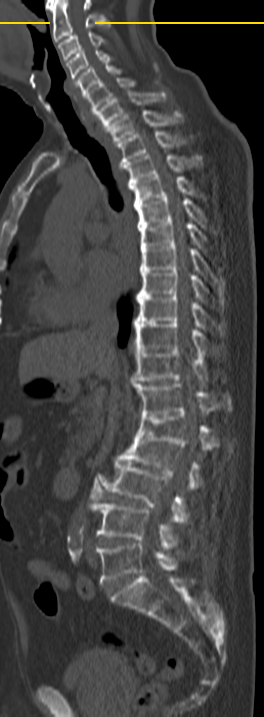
Sagittal CT along the spine; the yellow line, broken over the vertebra, marks the level of the next picture.
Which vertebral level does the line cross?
Level: C2.
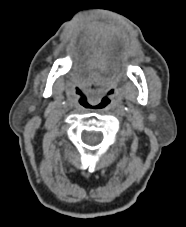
CT, axial slice, soft-tissue window.
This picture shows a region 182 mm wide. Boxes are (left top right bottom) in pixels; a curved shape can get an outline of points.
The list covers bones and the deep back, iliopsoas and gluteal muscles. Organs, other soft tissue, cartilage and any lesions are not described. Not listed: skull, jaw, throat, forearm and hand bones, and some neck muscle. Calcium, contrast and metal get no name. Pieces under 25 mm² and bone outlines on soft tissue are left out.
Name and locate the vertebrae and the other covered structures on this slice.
C2 vertebra: (65 113 118 172)